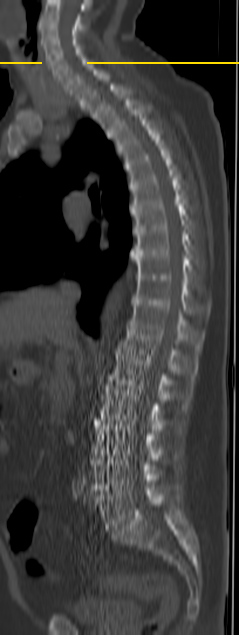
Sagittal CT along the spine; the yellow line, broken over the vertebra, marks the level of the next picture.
The slice is at C5.
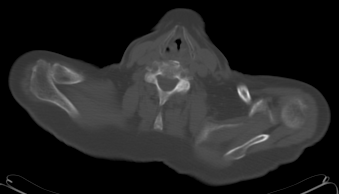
Transverse CT slice, bone window.
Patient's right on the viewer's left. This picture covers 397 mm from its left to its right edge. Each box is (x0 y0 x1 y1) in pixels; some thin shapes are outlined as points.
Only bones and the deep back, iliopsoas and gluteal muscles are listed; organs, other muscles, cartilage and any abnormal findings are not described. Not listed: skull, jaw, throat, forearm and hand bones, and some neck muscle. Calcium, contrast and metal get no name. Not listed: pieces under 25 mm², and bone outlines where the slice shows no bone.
C5 vertebra at (145 62 192 88). Part of C6 at outline 156,83 164,92 171,91 177,85 187,89 184,93 175,92 171,94 160,105 159,91. Part of C7 at (154 114 162 129). Left clavicle at (238 86 252 106). Right clavicle at (52 65 82 83). Left humerus at (281 97 305 128). Left scapula: outline 259,134 267,134 269,137 264,141 252,144 239,157 226,155 231,149 and (250 100 274 121) and (203 123 242 137). The right scapula is at outline 42,63 51,66 54,87 74,107 75,113 71,114 31,91 34,68. Left deep back muscles (part) at (165 107 184 127). The right deep back muscles (part) are at (140 103 152 117).